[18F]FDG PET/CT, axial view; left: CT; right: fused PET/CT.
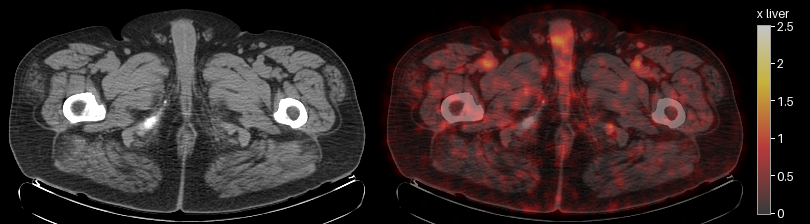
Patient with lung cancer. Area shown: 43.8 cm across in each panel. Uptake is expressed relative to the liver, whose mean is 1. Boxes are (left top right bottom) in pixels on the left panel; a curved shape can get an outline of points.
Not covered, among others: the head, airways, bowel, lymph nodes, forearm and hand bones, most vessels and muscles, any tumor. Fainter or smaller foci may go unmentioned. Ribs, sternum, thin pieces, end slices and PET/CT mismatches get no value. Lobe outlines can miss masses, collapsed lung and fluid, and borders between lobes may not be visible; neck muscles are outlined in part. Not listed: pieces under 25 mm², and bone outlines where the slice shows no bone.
Pelvic level.
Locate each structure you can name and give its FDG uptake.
Left gluteus maximus (208 140 315 194): mean uptake 0.2 times the liver's. The right gluteus maximus is at (58 137 159 190), mean uptake 0.2 times the liver's. Right ischium: (142 115 157 128). Left femur (274 97 307 128): mean uptake 0.3 times the liver's. Right femur (63 92 105 122): mean uptake 0.4 times the liver's.